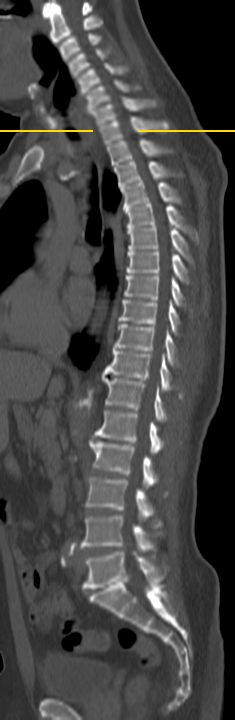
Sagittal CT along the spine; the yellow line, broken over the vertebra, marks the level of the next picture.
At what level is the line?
The line crosses the T1 vertebral body.
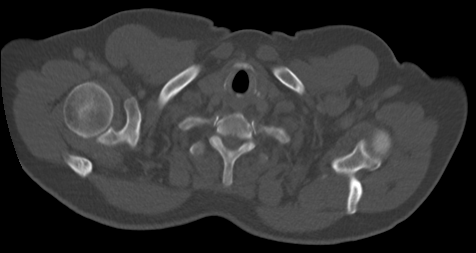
CT, axial slice, bone window.
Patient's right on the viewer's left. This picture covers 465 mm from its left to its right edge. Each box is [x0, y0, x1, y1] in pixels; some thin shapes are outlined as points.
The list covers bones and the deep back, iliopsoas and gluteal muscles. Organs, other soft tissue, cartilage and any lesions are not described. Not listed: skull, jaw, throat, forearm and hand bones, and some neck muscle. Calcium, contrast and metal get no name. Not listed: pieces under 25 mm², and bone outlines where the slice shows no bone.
The T1 vertebra is at outline 211,137 219,138 229,150 236,150 251,141 254,143 253,148 234,160 230,185 223,183 224,160 209,142 and [217, 113, 251, 139]. The part of T2 is at [191, 141, 203, 154]. Left 1st rib: [258, 128, 288, 142]. The right 1st rib is at [178, 117, 204, 129]. Left clavicle: [272, 66, 305, 94]. Right clavicle: outline 192,65 201,67 199,73 158,110 157,101 164,86. The left humerus is at [366, 129, 392, 159]. Right humerus: [63, 82, 113, 139]. The left scapula is at [331, 139, 381, 213]. Right scapula at [93, 99, 140, 148] and [65, 154, 91, 176]. The left deep back muscles are at [234, 156, 260, 189]. The right deep back muscles are at [194, 152, 221, 182].